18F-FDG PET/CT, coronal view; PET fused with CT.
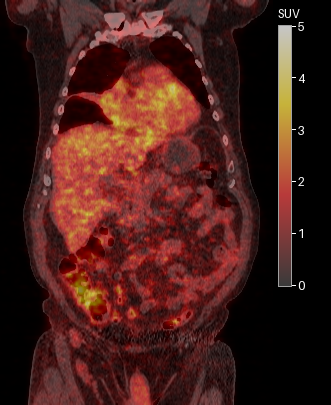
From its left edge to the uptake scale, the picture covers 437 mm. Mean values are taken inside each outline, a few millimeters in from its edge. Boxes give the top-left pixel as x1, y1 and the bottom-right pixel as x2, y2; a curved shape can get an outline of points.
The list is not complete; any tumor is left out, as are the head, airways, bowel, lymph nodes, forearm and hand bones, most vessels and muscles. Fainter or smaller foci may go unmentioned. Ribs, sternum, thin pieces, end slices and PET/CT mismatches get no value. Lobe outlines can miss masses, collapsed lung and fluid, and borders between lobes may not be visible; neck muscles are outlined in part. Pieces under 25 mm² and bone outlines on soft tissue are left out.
The plane lies in the middle of the trunk.
Liver, x1=49 y1=126 x2=166 y2=250, mean SUV 2.1. Middle lobe of the right lung x1=59 y1=97 x2=108 y2=128: mean SUV 0.5, well below the liver. The upper lobe of the left lung is at x1=151 y1=37 x2=208 y2=106, mean SUV 0.4, well below the liver. Upper lobe of the right lung x1=68 y1=43 x2=128 y2=96: mean SUV 0.5, well below the liver. Pancreas, x1=125 y1=189 x2=147 y2=230 and x1=142 y1=169 x2=171 y2=188, mean SUV 1.2, below the liver. The stomach with its contents is at x1=162 y1=137 x2=200 y2=173, mean SUV 0.7, well below the liver. Heart muscle outline 171,82 187,88 196,99 200,109 198,121 179,132 167,130 159,125 151,110 154,97 159,90: mean SUV 2.6, above the liver. The right atrium is at x1=103 y1=81 x2=132 y2=128, mean SUV 2.5, above the liver. Left ventricle x1=164 y1=92 x2=194 y2=125: mean SUV 2.2, similar to the liver. Right ventricle, x1=131 y1=67 x2=171 y2=134, mean SUV 2.2, similar to the liver. Portal or splenic vein outline 107,172 112,172 122,180 134,180 135,182 140,182 142,186 155,187 156,190 148,194 144,188 133,190 123,186 105,185 98,181 98,178: mean SUV 1.5, below the liver. Pulmonary artery: x1=153 y1=67 x2=160 y2=68. Left clavicle, x1=142 y1=11 x2=161 y2=25, mean SUV 0.8. The right clavicle is at x1=104 y1=13 x2=124 y2=27, mean SUV 0.6. Sternum: x1=115 y1=21 x2=150 y2=38. Right ribs: x1=98 y1=32 x2=105 y2=40 and x1=89 y1=41 x2=97 y2=48 and x1=78 y1=51 x2=83 y2=59 and x1=68 y1=67 x2=73 y2=76 and x1=62 y1=88 x2=67 y2=95 and x1=58 y1=105 x2=63 y2=113 and x1=54 y1=124 x2=57 y2=134 and x1=46 y1=148 x2=48 y2=158 and x1=44 y1=174 x2=50 y2=185 and x1=43 y1=191 x2=45 y2=194. Left ribs at x1=159 y1=24 x2=170 y2=35 and x1=173 y1=32 x2=181 y2=38 and x1=185 y1=43 x2=191 y2=50 and x1=195 y1=60 x2=200 y2=66 and x1=202 y1=77 x2=207 y2=83 and x1=209 y1=96 x2=212 y2=104 and x1=213 y1=111 x2=218 y2=119 and x1=223 y1=135 x2=226 y2=145 and x1=228 y1=161 x2=233 y2=171 and x1=230 y1=180 x2=233 y2=186.